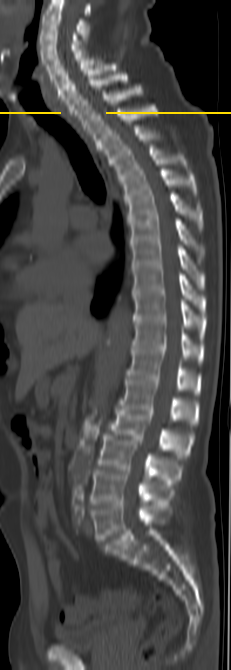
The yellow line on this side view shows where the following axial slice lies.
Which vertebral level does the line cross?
The slice is at T1.
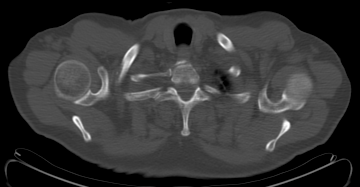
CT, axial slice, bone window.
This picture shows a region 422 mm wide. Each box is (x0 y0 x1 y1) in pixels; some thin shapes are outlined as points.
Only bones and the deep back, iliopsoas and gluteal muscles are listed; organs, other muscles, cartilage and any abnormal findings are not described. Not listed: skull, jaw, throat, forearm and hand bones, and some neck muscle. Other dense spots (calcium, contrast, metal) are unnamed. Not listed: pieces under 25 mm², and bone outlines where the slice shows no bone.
| Structure | Location |
|---|---|
| part of C7 | (176 61 185 64) |
| T1 vertebra | (171 64 198 83) |
| part of T2 | outline 170,87 183,101 188,101 197,88 210,97 208,100 198,101 189,110 187,135 181,134 183,117 179,104 172,99 155,99 160,92 |
| left 1st rib | (228 66 240 76) |
| left 2nd rib | (231 93 248 102) and (204 86 218 93) |
| right 1st rib | (131 74 154 81) and (158 69 170 75) |
| right 2nd rib | (126 88 161 100) |
| left clavicle | (218 34 234 52) |
| right clavicle | (117 45 137 82) |
| left humerus | (283 71 313 107) |
| right humerus | (53 59 91 102) |
| left scapula | outline 264,86 270,99 278,99 283,93 294,105 300,107 284,114 290,128 277,139 271,150 266,145 279,133 282,116 259,107 258,96 |
| right scapula | outline 99,68 107,75 109,96 90,105 75,103 89,89 94,93 100,89 102,82 98,74 and (72 115 90 140) |
| left deep back muscles | (191 104 215 133) |
| right deep back muscles | (154 101 179 130) |